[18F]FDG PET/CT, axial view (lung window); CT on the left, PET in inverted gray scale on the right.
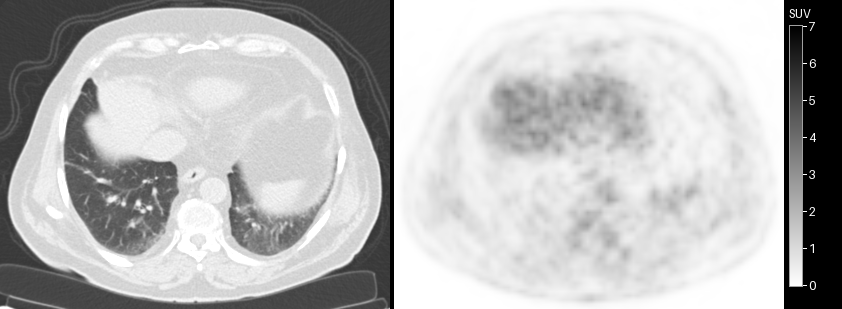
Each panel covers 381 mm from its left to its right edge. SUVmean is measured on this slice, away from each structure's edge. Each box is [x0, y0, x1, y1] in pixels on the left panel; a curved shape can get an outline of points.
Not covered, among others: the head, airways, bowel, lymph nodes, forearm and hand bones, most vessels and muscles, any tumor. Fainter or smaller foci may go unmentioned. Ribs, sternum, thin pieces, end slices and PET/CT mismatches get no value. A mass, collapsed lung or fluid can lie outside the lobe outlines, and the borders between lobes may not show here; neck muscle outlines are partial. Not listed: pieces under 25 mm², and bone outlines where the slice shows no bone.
Level of the lung bases and upper abdomen.
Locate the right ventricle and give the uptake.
At [189, 77, 248, 115]; SUVmean 2.5.
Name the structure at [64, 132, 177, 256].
Right lower lobe, SUVmean 0.6.
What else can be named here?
Spleen: [263, 180, 302, 208]; SUVmean 1.4
Right middle lobe: [64, 79, 100, 138]; SUVmean 0.6
Right ribs: [60, 106, 66, 139] and [58, 171, 68, 207] and [161, 231, 179, 255] and [101, 253, 131, 265]
Right scapula: [48, 207, 60, 217]
Left ribs: [324, 85, 337, 115] and [337, 148, 343, 173] and [297, 212, 328, 250] and outline 219,230 222,232 225,241 236,253 253,260 253,262 238,261 236,258 235,260 230,257 217,240 216,235
Vertebrae (parts of two levels): [180, 236, 194, 248] and [203, 236, 219, 248] and [178, 245, 205, 261]
Liver: [92, 82, 162, 150]; SUVmean 2.6
Aorta: [200, 177, 226, 202]; SUVmean 1.8
Left lower lobe: [227, 163, 330, 255]; SUVmean 0.8
Inferior vena cava: [143, 129, 186, 159]; SUVmean 1.7
Left deep back muscles: [204, 256, 253, 281]; SUVmean 1.1
Right deep back muscles: [138, 254, 193, 279]; SUVmean 0.9